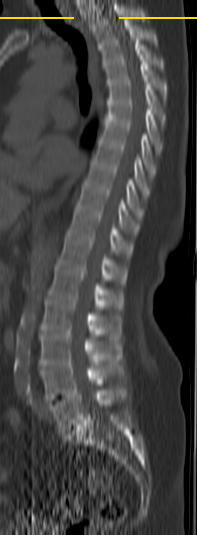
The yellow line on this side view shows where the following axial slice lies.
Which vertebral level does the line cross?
The line runs through the body of T1.
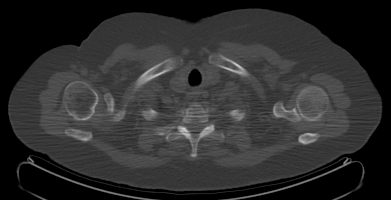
Axial CT, bone window.
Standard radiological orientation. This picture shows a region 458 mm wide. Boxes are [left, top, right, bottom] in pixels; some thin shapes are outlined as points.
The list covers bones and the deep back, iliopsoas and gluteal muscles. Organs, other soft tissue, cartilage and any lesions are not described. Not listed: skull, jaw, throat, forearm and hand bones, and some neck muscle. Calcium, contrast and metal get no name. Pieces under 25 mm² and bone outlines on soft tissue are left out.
The T1 vertebra is at [183, 105, 207, 122] and [186, 133, 202, 156]. Part of T2 at [166, 126, 188, 140] and [201, 126, 223, 139]. Left 1st rib: [229, 110, 243, 120] and [207, 107, 211, 111]. The right 1st rib is at [142, 109, 184, 119]. Right 2nd rib: [155, 125, 174, 135]. Left clavicle: [213, 56, 248, 77]. Right clavicle: outline 166,60 174,62 172,68 153,77 135,90 136,82 146,71 and [103, 109, 124, 122]. Left humerus at [295, 86, 328, 122]. The right humerus is at [65, 81, 98, 120]. The left scapula is at [273, 103, 301, 122] and [299, 132, 319, 143]. Right scapula at outline 106,96 111,98 115,111 110,116 94,121 92,117 95,112 105,114 108,111 108,105 105,99 and [66, 128, 90, 140]. Left deep back muscles at [200, 138, 222, 156]. The right deep back muscles are at [166, 139, 188, 154].